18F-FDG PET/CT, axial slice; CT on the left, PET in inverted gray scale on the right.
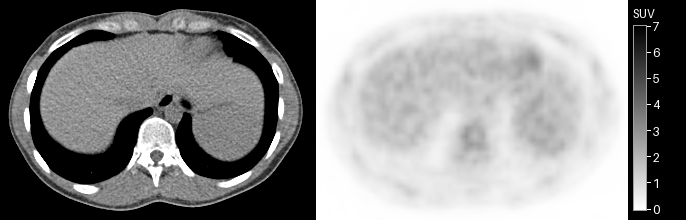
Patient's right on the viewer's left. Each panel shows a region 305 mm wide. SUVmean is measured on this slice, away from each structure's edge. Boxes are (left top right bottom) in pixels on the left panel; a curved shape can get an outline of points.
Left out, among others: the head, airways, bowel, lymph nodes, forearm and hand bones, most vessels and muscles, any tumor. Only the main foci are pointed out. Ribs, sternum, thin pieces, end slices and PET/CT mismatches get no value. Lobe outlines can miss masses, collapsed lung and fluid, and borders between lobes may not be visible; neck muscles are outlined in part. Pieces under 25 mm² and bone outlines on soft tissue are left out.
Level of the lung bases and upper abdomen.
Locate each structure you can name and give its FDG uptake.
The liver is at (40 34 260 153), mean SUV 1.7. Lower lobe of the left lung outline 251,46 270,64 276,78 277,117 273,139 253,167 243,173 230,177 195,173 181,156 177,143 177,129 184,114 190,117 190,134 194,143 204,154 221,163 237,163 247,158 263,139 266,87 253,66 235,59 232,54: mean SUV 0.6. Lower lobe of the right lung, outline 66,43 68,48 48,67 37,94 37,116 50,140 72,154 99,157 111,151 118,129 127,117 146,109 151,111 137,127 133,151 125,167 97,182 75,182 52,170 38,151 30,130 30,97 38,71 52,52, mean SUV 0.6. The middle lobe of the right lung is at (69 31 111 45). The upper lobe of the left lung is at (218 32 250 54). Spleen (198 107 260 159): mean SUV 2.0. Stomach with its contents, (195 100 230 133), mean SUV 2.1. The right ventricle is at (197 43 205 50). Aorta, (164 104 182 122), mean SUV 1.2. The IVC is at (129 94 156 108), mean SUV 1.2. Left paraspinal muscles (160 172 213 197): mean SUV 0.6. Right paraspinal muscles (104 172 151 199): mean SUV 0.7. Vertebrae (parts of two levels), (138 118 176 165) and (149 168 160 185), mean SUV 2.2. The right ribs are at (50 31 77 50) and (27 71 36 91) and (24 107 29 130) and (130 148 139 166) and (34 149 48 171) and (74 184 96 193). Left ribs: (231 29 256 45) and (272 64 282 82) and (278 98 282 117) and (268 132 279 156) and (173 149 194 176) and (220 171 251 187).